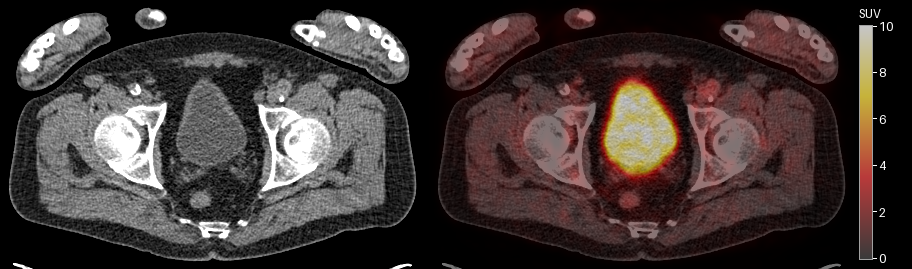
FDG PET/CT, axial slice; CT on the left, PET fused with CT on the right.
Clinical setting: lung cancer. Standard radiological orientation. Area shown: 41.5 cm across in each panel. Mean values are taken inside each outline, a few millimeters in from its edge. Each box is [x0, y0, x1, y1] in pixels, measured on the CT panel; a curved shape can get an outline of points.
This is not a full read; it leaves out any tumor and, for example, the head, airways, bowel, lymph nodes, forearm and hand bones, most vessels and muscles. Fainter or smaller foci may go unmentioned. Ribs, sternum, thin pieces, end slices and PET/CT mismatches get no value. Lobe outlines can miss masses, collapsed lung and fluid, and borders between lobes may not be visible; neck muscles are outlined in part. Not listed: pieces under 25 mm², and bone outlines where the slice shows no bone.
Pelvis.
Bladder, [176, 79, 246, 165], peak above the display maximum of SUV 10. Left external iliac or femoral artery at [277, 80, 291, 99]. The right external iliac or femoral artery is at [129, 84, 139, 94]. Left external iliac or femoral vein: [266, 87, 279, 102]. Right external iliac or femoral vein at [140, 89, 151, 102]. The left gluteus maximus is at outline 374,177 381,180 382,194 377,202 365,208 314,217 265,239 238,242 234,237 235,230 250,224 269,207 302,195 344,189, mean SUV 0.7. Right gluteus maximus [41, 180, 188, 242]: mean SUV 0.7. Left gluteus medius [332, 110, 381, 185]: mean SUV 0.8. Right gluteus medius, [37, 115, 79, 183], mean SUV 0.9. Left gluteus minimus outline 343,106 347,106 351,113 350,145 336,166 322,176 320,170 337,145 342,122 340,107: mean SUV 1.0. Right gluteus minimus outline 78,130 91,154 110,171 97,171 81,159 72,145 72,138: mean SUV 0.9. Left iliopsoas muscle [288, 83, 328, 111]: mean SUV 0.9. Right iliopsoas muscle, [97, 84, 131, 108], mean SUV 0.6. Left pelvic bone around the acetabulum, [258, 104, 317, 191], mean SUV 1.2. The right pelvic bone around the acetabulum is at [109, 103, 165, 188], mean SUV 1.2. Sacrum at outline 181,218 190,220 194,224 227,223 227,236 220,237 221,232 213,229 208,230 208,236 203,236 199,226 181,222 and [238, 220, 247, 225]. Left femur, [283, 115, 331, 165], mean SUV 0.6. Right femur [93, 113, 141, 161]: mean SUV 0.6.